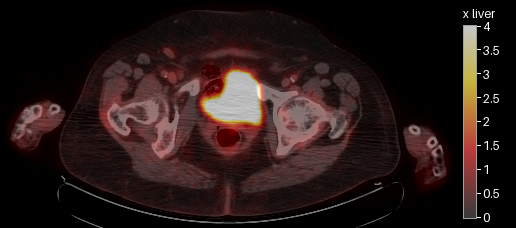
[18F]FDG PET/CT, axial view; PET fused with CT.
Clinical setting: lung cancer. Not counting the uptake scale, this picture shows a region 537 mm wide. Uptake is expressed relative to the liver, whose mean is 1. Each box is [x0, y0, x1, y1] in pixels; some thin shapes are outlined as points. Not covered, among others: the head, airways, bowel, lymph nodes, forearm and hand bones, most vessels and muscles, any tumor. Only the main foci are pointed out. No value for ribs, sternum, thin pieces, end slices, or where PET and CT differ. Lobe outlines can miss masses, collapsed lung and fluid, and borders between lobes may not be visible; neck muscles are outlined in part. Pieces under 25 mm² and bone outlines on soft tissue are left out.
Pelvic level.
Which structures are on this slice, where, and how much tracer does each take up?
| Structure | Location | Uptake |
|---|---|---|
| bladder | [207, 74, 258, 120] | peak above the display maximum of 4 x liver |
| left external iliac or femoral artery | [290, 75, 297, 82] | - |
| right femoral artery | [161, 71, 167, 77] | - |
| left external iliac or femoral vein | [281, 78, 289, 86] | - |
| right femoral vein | [168, 73, 176, 83] | - |
| left gluteus maximus | [244, 142, 343, 192] | about 0.3 x liver |
| right gluteus maximus | [121, 141, 211, 188] | about 0.3 x liver |
| right gluteus medius | [103, 89, 112, 105] | - |
| left iliopsoas muscle | [303, 78, 324, 99] | about 0.3 x liver |
| right iliopsoas muscle | [138, 75, 161, 92] | about 0.4 x liver |
| left acetabulum and superior pubic ramus | outline 260,84 280,92 296,92 296,95 281,104 282,119 290,129 312,133 309,138 295,143 281,155 277,154 279,142 273,119 273,103 259,97 257,88 | about 0.4 x liver |
| right ischium | [151, 107, 178, 157] | about 0.6 x liver |
| right superior pubic ramus | [178, 80, 198, 95] | - |
| left femur | [278, 96, 345, 137] | about 0.3 x liver |
| right femur | [107, 97, 167, 134] | about 0.4 x liver |